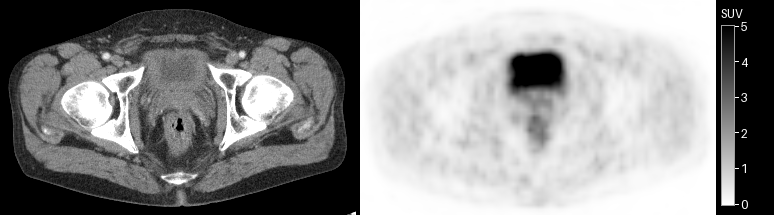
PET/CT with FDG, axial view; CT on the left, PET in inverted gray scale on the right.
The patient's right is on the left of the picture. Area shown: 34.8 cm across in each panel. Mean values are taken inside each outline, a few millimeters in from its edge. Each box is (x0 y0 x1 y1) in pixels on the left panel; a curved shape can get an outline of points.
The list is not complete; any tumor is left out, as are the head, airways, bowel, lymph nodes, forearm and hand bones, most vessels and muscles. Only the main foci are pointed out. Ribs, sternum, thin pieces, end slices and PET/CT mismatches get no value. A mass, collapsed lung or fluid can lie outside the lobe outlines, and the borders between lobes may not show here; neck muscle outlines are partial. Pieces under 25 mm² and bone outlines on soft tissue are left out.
Pelvis.
Outlined structures:
Urinary bladder: (144 49 208 92); peak above SUV 5, the top of the scale
Left external iliac or femoral artery: (238 51 245 58)
Right external iliac or femoral artery: (102 53 110 59)
Left external iliac or femoral vein: (226 51 237 64)
Right external iliac or femoral vein: (111 54 122 65)
Left gluteus maximus: outline 322,133 330,134 330,145 319,158 272,165 216,189 202,186 202,179 212,166 229,157 259,148 302,142; SUVmean 0.6
Right gluteus maximus: (31 140 156 192); SUVmean 0.7
Right gluteus medius: (20 77 48 138); SUVmean 0.8
Right gluteus minimus: (41 103 57 127)
Left iliopsoas: (246 46 278 72); SUVmean 0.9
Right iliopsoas: (71 51 102 75); SUVmean 0.7
Left hip bone around the acetabulum: outline 208,65 250,74 234,88 234,109 243,116 259,117 265,125 258,132 235,139 222,150 226,97; SUVmean 0.7
Right hip bone around the acetabulum: outline 142,66 141,79 128,94 128,129 136,146 131,152 111,139 94,135 92,126 108,122 120,112 117,93 109,89 103,79; SUVmean 0.8
Coccyx or lowest sacrum: (166 173 188 182)
Left femur: (242 74 293 122) and (303 122 309 128); SUVmean 0.3
Right femur: (61 81 111 128); SUVmean 0.3